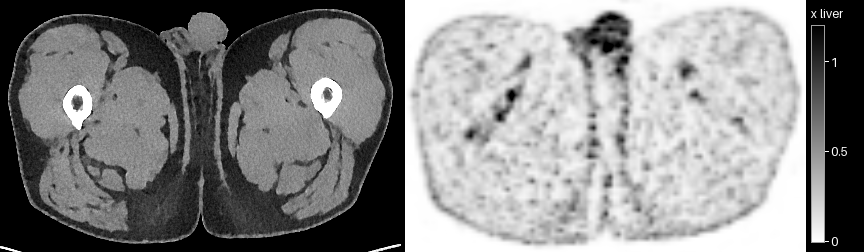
18F-FDG PET/CT, axial slice; CT on the left, PET in inverted gray scale on the right.
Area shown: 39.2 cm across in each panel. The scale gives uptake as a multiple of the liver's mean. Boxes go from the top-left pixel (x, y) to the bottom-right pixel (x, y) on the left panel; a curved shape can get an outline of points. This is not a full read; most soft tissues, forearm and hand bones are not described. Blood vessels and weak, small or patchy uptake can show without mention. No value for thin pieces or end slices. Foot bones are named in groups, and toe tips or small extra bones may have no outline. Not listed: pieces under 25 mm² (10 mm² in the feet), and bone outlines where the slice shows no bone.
The slice passes through the thighs.
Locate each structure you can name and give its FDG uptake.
Outlined structures:
- Left gluteus maximus: (304, 159) to (344, 206); about 0.3 x liver
- Right gluteus maximus: (50, 154) to (119, 223); about 0.2 x liver
- Left femur: (310, 76) to (342, 117); about 0.2 x liver
- Right femur: (63, 84) to (91, 128); about 0.2 x liver
A focus of increased uptake lies between the thighs, at (178, 13) to (225, 53); peak above the display maximum of 1.2 x liver.